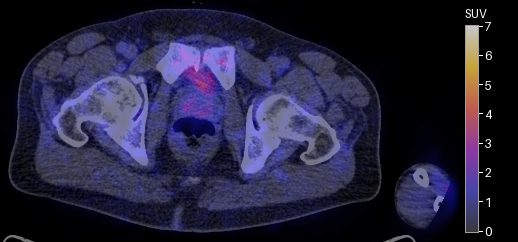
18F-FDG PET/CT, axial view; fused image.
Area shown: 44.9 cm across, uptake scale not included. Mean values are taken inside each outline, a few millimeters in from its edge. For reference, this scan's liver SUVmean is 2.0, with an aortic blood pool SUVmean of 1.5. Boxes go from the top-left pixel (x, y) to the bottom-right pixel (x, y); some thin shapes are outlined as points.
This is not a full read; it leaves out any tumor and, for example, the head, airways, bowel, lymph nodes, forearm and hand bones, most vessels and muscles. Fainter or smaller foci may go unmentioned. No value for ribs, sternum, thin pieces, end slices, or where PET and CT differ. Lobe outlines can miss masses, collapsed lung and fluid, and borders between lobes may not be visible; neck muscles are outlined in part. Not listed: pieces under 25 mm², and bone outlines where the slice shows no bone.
The slice passes through the pelvis.
Bladder at (187, 70) to (211, 87). Left femoral artery at (279, 57) to (289, 67). The right femoral artery is at (116, 41) to (126, 51). Left femoral vein at (267, 57) to (278, 68). The right femoral vein is at (124, 45) to (137, 56). The left gluteus maximus is at (203, 158) to (351, 210), mean SUV 0.6. The right gluteus maximus is at (39, 141) to (166, 202), mean SUV 0.5. Left iliopsoas muscle, (283, 68) to (322, 108), mean SUV 0.6. Right iliopsoas muscle, (82, 46) to (117, 71), mean SUV 0.5. Left acetabulum and ischium (241, 106) to (278, 173): mean SUV 1.1. Left pubis, (203, 46) to (234, 88), mean SUV 1.5. Right pelvic bone around the acetabulum outline (132, 77) (143, 78) (148, 100) (143, 132) (148, 158) (145, 165) (133, 159) (106, 130) (110, 125) (128, 120) (138, 108) (139, 101) (144, 99) (141, 85): mean SUV 1.2. The right pubis is at (156, 43) to (198, 82), mean SUV 1.6. Left femur (255, 93) to (339, 164): mean SUV 0.6. Right femur (53, 75) to (141, 146): mean SUV 0.6.